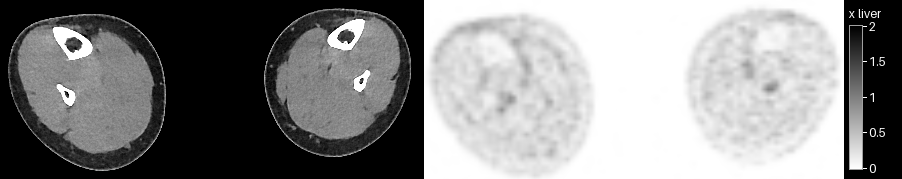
[18F]FDG PET/CT, axial slice; CT on the left, PET in inverted gray scale on the right.
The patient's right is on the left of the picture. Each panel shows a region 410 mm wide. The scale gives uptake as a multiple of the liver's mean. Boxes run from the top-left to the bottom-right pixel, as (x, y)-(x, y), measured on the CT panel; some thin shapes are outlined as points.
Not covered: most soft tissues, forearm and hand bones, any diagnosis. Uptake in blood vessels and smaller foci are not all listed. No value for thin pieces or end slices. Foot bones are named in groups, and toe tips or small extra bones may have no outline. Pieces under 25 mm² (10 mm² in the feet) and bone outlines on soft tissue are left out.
The slice passes through the lower legs.
Left fibula at (353, 69)-(369, 91). The right fibula is at (57, 83)-(74, 105). Left tibia (329, 19)-(364, 50): mean uptake 0.1 times the liver's. The right tibia is at (54, 26)-(93, 59), mean uptake 0.1 times the liver's.